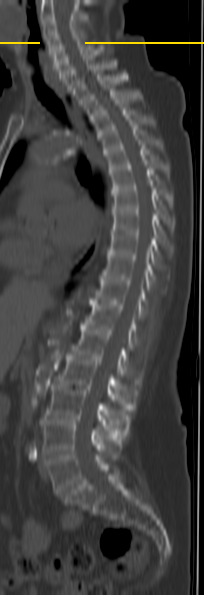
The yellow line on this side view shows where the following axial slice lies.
Level: C4.
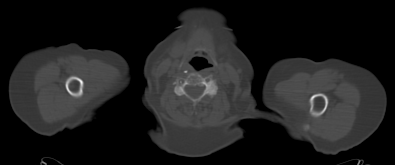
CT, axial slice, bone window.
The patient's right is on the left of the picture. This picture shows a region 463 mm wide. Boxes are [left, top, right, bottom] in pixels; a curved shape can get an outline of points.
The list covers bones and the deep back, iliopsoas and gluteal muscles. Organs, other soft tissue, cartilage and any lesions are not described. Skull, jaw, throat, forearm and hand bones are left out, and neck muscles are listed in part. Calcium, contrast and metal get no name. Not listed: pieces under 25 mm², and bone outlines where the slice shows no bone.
| Structure | Location |
|---|---|
| C4 vertebra | outline 191,73 197,73 202,77 211,75 217,88 213,95 204,94 194,105 186,95 174,91 175,87 178,90 182,88 193,99 197,99 204,92 204,84 182,86 183,79 and [174, 78, 181, 85] |
| part of C5 | [176, 85, 181, 89] |
| left humerus | [310, 93, 328, 116] |
| right humerus | [65, 75, 83, 97] |